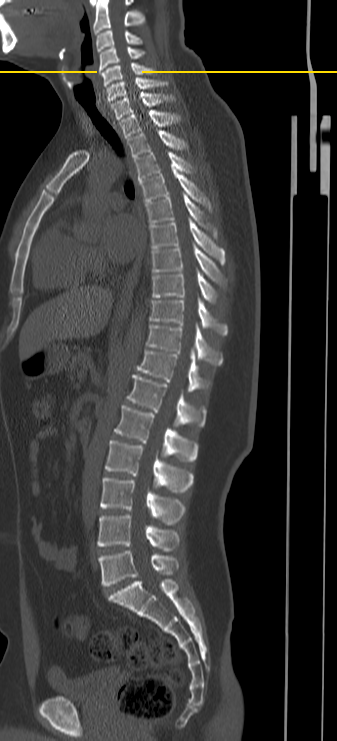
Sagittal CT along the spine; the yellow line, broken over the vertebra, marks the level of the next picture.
The slice is at C5.
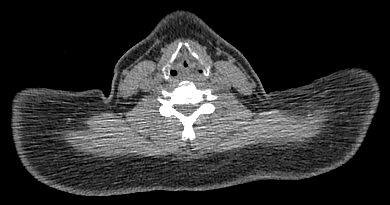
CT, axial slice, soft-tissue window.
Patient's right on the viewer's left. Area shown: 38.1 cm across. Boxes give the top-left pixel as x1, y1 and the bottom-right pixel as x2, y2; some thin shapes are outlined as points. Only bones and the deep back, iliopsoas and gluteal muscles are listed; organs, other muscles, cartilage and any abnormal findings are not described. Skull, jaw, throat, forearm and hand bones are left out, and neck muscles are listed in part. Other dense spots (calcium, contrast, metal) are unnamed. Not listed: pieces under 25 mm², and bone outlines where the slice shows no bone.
[{"structure": "C5", "location": "outline 181,82 193,84 200,91 210,90 216,96 207,99 203,93 196,103 170,105 186,117 203,105 213,105 213,112 200,113 193,120 194,138 191,139 188,136 183,139 184,125 176,115 160,112 163,104 158,97 170,100 172,97 163,96 163,91 173,93 187,84"}, {"structure": "left paraspinal muscles (part)", "location": "x1=197 y1=120 x2=217 y2=143"}, {"structure": "right paraspinal muscles (part)", "location": "x1=158 y1=130 x2=174 y2=144"}]